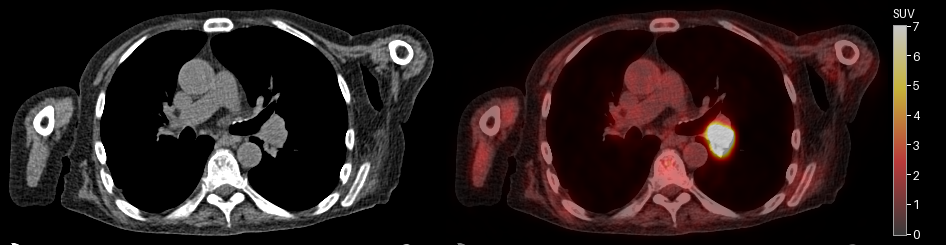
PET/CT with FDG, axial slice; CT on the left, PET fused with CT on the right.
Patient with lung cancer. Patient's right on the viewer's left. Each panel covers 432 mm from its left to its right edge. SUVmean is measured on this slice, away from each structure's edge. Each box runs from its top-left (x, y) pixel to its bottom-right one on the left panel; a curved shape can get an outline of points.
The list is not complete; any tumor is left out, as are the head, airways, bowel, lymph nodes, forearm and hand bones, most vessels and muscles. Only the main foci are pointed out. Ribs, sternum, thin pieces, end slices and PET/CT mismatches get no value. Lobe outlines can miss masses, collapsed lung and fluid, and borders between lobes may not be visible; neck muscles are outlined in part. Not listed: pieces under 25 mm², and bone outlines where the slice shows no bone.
Chest.
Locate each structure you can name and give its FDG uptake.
Structures:
- Left lower lobe: (249, 122) to (346, 208); SUVmean 0.3
- Right lower lobe: (122, 136) to (212, 212); SUVmean 0.4
- Left upper lobe: (212, 26) to (346, 130); SUVmean 0.3
- Right upper lobe: (101, 31) to (205, 188); SUVmean 0.3
- Aorta: (178, 59) to (214, 93) and (236, 142) to (262, 168); SUVmean 1.4
- Pulmonary artery: (172, 69) to (238, 127) and (267, 117) to (286, 142); SUVmean 1.4 outside the focus
- Left deep back muscles: (232, 205) to (265, 222); SUVmean 0.9
- Right deep back muscles: (190, 206) to (223, 224); SUVmean 1.0
- Left humerus: (389, 40) to (412, 64); SUVmean 1.1
- Right humerus: (34, 106) to (54, 135); SUVmean 1.0
- Left scapula: outline (365, 163) (368, 164) (368, 170) (361, 187) (351, 203) (343, 205) (342, 201) (353, 185) (359, 169)
- Sternum: (204, 18) to (232, 31)
- Vertebrae (parts of two levels): (206, 151) to (242, 190) and (232, 193) to (242, 199) and (209, 194) to (217, 199) and (207, 196) to (243, 219); SUVmean 2.1
- Right ribs: (119, 37) to (145, 62) and (96, 94) to (105, 118) and (96, 143) to (105, 162) and (101, 173) to (112, 193) and (176, 183) to (207, 215) and (118, 200) to (145, 219)
- Left ribs: (273, 22) to (314, 44) and (338, 76) to (349, 102) and (346, 129) to (352, 148) and (340, 165) to (349, 184) and outline (244, 180) (260, 197) (282, 209) (288, 215) (272, 213) (261, 208) (241, 188) and (313, 194) to (337, 213)
There is a focus of increased uptake at the edge of the pulmonary artery (peak above SUV 7, the top of the scale), at (258, 122) to (289, 158).